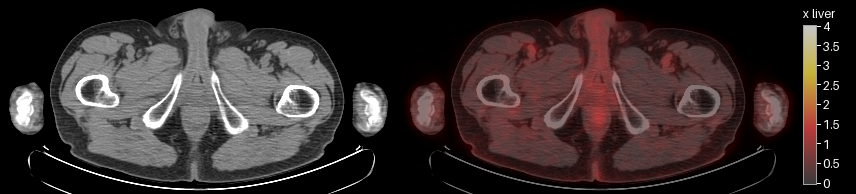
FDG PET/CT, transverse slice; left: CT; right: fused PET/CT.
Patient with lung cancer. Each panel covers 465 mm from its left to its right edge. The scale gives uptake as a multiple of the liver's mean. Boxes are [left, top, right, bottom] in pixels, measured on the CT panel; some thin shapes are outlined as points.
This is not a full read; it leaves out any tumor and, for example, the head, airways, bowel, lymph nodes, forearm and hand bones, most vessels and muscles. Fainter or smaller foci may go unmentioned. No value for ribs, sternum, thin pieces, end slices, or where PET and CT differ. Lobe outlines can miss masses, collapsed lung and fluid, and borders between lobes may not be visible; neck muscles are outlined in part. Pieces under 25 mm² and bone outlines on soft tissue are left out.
Pelvic level.
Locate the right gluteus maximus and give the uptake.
At [82, 113, 175, 165]; about 0.4 x liver.
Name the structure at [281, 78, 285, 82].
Left iliopsoas muscle.
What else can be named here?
Left gluteus maximus: [214, 125, 308, 170]; about 0.3 x liver
Left ischiopubic ramus and ischium: outline 212,72 224,97 247,120 247,127 240,133 233,134 225,126 210,82; about 0.2 x liver
Right femur: [75, 74, 118, 107]; about 0.3 x liver
Left femur: [277, 85, 319, 117]; about 0.2 x liver
Right ischiopubic ramus and ischium: outline 178,74 181,74 182,79 163,122 156,128 146,126 143,121 144,114 170,91; about 0.3 x liver